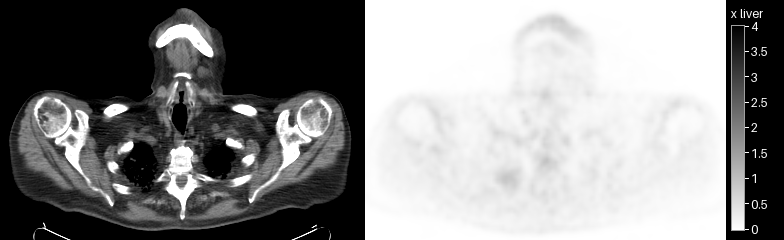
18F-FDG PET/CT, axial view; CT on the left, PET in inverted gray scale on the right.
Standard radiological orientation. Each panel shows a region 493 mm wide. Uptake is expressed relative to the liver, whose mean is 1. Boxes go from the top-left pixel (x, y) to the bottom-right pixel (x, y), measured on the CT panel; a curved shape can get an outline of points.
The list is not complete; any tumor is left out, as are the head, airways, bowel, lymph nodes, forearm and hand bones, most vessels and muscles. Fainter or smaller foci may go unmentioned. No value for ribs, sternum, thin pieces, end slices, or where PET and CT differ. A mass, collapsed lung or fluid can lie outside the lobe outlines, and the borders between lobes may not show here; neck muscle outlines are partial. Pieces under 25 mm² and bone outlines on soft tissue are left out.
Level of the thoracic inlet.
Anatomy and uptake:
Upper lobe of the left lung: (205, 148) to (231, 176)
Upper lobe of the right lung: (125, 145) to (154, 189)
Right lobe of the thyroid: (162, 114) to (169, 127)
Left paraspinal muscles: (188, 189) to (210, 212); about 0.3 x liver
Right paraspinal muscles: (155, 193) to (178, 215); about 0.3 x liver
Left clavicle: (234, 105) to (256, 115)
Right clavicle: (105, 105) to (125, 116)
Left humerus: (297, 100) to (331, 136); about 0.1 x liver
Right humerus: (34, 97) to (70, 137); about 0.1 x liver
Left scapula: outline (285, 110) (288, 111) (288, 124) (291, 127) (298, 125) (310, 140) (299, 145) (298, 156) (282, 169) (274, 180) (261, 188) (250, 201) (254, 192) (282, 165) (283, 148) (277, 124) (281, 113); about 0.3 x liver
Right scapula: outline (77, 110) (86, 114) (88, 127) (79, 152) (79, 165) (91, 182) (108, 195) (111, 204) (68, 160) (65, 148) (55, 142) (55, 139) (69, 127) (74, 130) (78, 128); about 0.4 x liver
Vertebrae (parts of three levels): (171, 146) to (191, 155) and (169, 153) to (191, 172) and outline (174, 174) (176, 175) (174, 184) (180, 190) (187, 184) (188, 175) (201, 183) (201, 186) (195, 187) (187, 196) (182, 218) (180, 216) (182, 206) (179, 199) (165, 188); about 0.8 x liver
Right ribs: (119, 142) to (132, 153) and (109, 162) to (118, 172) and (157, 170) to (170, 181) and (114, 184) to (129, 193)
Left ribs: (226, 139) to (240, 148) and (191, 155) to (197, 161) and (242, 155) to (253, 165) and (194, 174) to (213, 181) and (231, 176) to (249, 186)